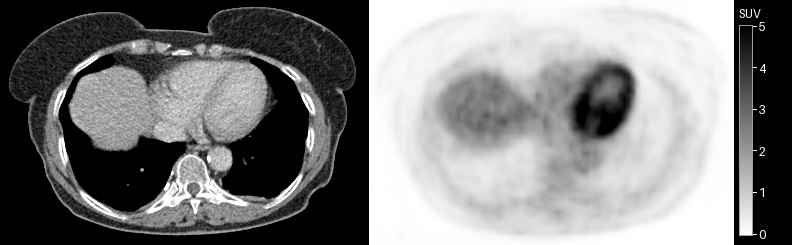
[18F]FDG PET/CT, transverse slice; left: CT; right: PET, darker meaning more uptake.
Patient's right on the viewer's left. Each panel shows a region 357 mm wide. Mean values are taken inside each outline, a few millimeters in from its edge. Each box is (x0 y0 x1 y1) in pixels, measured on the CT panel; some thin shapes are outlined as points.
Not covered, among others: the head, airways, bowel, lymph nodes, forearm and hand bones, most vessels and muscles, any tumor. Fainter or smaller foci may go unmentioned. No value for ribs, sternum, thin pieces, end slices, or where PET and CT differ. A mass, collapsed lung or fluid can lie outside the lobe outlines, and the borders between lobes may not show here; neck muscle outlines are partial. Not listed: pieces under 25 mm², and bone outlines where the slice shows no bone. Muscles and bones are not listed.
Lower chest and upper abdomen.
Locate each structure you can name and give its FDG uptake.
Liver, (69 67 154 149), SUVmean 2.5. Left lower lobe (223 92 306 198): SUVmean 0.7. Right lower lobe, outline 73,79 75,83 65,104 66,111 69,120 88,136 96,149 125,152 134,149 141,138 182,144 183,152 176,160 168,160 174,161 167,164 171,169 162,189 139,208 131,211 113,208 92,197 76,178 60,118 61,105, SUVmean 0.7. Right middle lobe: outline 107,55 111,55 112,59 112,63 109,66 97,71 86,72 75,78 78,73 82,72 92,62. Left upper lobe at outline 253,58 273,65 288,76 296,91 278,97 266,73 253,63. The myocardium is at outline 238,62 249,62 262,70 268,82 268,100 256,128 243,137 224,140 207,129 200,112 213,82, SUVmean 4.1. The right atrium is at (153 85 196 132), SUVmean 2.1. Left ventricle, (210 70 260 129), SUVmean 3.9. The right ventricle is at (163 59 237 114), SUVmean 2.0. The aorta is at (207 147 232 171), SUVmean 2.2. Inferior vena cava (153 121 185 141): SUVmean 1.7.